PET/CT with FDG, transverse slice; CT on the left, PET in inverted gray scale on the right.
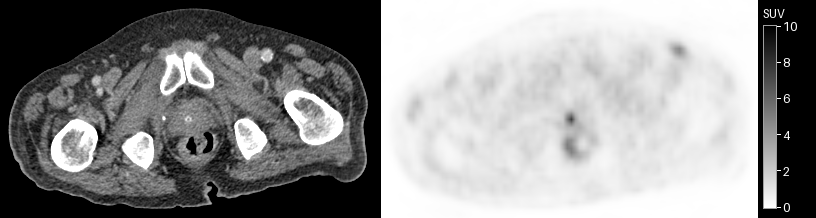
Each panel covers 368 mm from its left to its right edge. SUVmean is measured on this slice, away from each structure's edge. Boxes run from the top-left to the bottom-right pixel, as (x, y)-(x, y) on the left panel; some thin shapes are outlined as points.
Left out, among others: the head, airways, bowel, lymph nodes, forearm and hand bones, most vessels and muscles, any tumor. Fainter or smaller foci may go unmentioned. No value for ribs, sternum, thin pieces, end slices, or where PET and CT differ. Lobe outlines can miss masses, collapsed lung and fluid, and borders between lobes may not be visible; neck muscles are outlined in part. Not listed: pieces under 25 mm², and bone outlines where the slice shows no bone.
Pelvic level.
| Structure | Location | Uptake |
|---|---|---|
| left femoral artery | (262, 49)-(273, 62) | - |
| left femoral vein | (245, 48)-(259, 65) | - |
| left gluteus maximus | (232, 146)-(347, 179) | mean SUV 0.9 |
| right gluteus maximus | (69, 171)-(173, 194) | mean SUV 1.0 |
| left iliopsoas muscle | (282, 66)-(301, 87) | mean SUV 1.8 |
| right iliopsoas muscle | (78, 105)-(93, 119) | - |
| left ischium | (234, 118)-(267, 159) | mean SUV 1.1 |
| left pubis | (185, 51)-(213, 90) | mean SUV 1.4 |
| right ischium | (123, 132)-(153, 168) | mean SUV 1.3 |
| right pubis | (160, 54)-(184, 96) | mean SUV 2.0 |
| left femur | (284, 89)-(342, 145) | mean SUV 0.6 |
| right femur | (51, 119)-(97, 172) | mean SUV 0.7 |
There is increased uptake outside the named organs at (185, 140)-(192, 153) (SUV up to 5.0 here). Uptake is also increased at (185, 114)-(193, 124) (SUV up to 7.6 here).